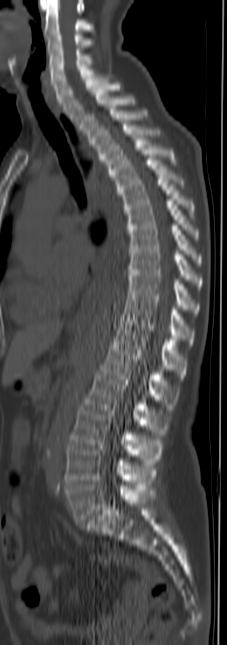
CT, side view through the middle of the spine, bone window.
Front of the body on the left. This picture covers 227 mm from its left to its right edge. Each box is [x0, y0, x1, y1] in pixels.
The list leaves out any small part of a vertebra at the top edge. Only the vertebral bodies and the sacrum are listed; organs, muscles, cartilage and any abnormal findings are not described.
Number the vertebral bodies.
Vertebral bodies, top to bottom:
- C2: [44, 0, 59, 39] (cut by the top edge)
- C3: [47, 35, 61, 50]
- C4: [49, 53, 63, 64]
- C5: [50, 65, 63, 79]
- C6: [55, 80, 67, 94]
- C7: [62, 94, 74, 109]
- T1: [73, 109, 84, 124]
- T2: [84, 119, 102, 136]
- T3: [94, 134, 114, 155]
- T4: [105, 150, 125, 171]
- T5: [115, 168, 138, 186]
- T6: [123, 185, 146, 205]
- T7: [129, 205, 153, 229]
- T8: [131, 225, 158, 249]
- T9: [130, 250, 159, 274]
- T10: [129, 275, 159, 294]
- T11: [124, 298, 156, 324]
- T12: [115, 323, 148, 350]
- L1: [103, 345, 137, 379]
- L2: [87, 375, 123, 409]
- L3: [73, 410, 109, 444]
- L4: [67, 449, 101, 479]
- L5: [68, 485, 104, 519]
- Sacrum and coccyx: [87, 505, 200, 639]